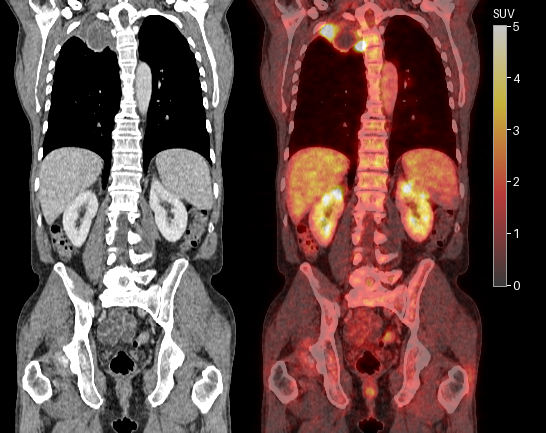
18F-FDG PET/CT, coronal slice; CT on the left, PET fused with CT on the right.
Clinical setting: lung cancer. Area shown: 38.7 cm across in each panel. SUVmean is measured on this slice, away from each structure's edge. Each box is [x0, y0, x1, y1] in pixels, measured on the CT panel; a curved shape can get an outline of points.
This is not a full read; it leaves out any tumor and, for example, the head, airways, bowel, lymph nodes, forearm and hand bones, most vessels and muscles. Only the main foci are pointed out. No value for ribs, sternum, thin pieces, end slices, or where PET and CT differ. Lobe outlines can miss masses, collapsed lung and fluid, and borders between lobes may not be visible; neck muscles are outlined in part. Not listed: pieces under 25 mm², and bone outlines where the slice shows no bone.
The plane lies in the back part of the trunk.
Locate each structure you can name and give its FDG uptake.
Left kidney [149, 178, 187, 241]: SUVmean 3.0. Right kidney [62, 189, 97, 246]: SUVmean 3.2. Liver, [39, 146, 101, 224], SUVmean 2.6. Left lower lobe, [139, 45, 210, 170], SUVmean 0.6. Right lower lobe, [43, 54, 120, 186], SUVmean 0.5. The left upper lobe is at [139, 15, 193, 57], SUVmean 0.4. Right upper lobe, [54, 37, 113, 78], SUVmean 0.5. Spleen, [155, 148, 212, 209], SUVmean 2.2. Aorta, [135, 62, 151, 115], SUVmean 1.9. Left deep back muscles at [130, 0, 140, 5]. Right deep back muscles at [102, 0, 114, 3]. Left gluteus maximus at [221, 328, 227, 353]. Right gluteus maximus: [21, 328, 26, 344]. Left gluteus medius [175, 268, 223, 361]: SUVmean 0.7. Right gluteus medius, [25, 272, 66, 361], SUVmean 0.6. Right gluteus minimus: outline 70,321 70,335 67,342 62,344 50,357 41,357 45,352 52,349 59,339 66,335. The left psoas is at [141, 199, 157, 246], SUVmean 0.6. Right psoas [83, 195, 107, 276]: SUVmean 0.7. Right iliopsoas at [68, 268, 89, 297]. Left ilium, acetabulum and ischium outline 177,259 185,259 187,265 173,292 173,299 171,300 171,318 173,321 171,322 169,336 182,352 183,359 171,375 173,379 171,389 162,402 152,406 148,396 158,383 158,354 165,335 163,326 155,319 158,318 163,281 169,275: SUVmean 1.4. Right ilium, acetabulum and ischium outline 56,262 63,264 65,273 73,285 73,290 83,302 86,302 88,307 91,323 87,332 87,340 89,353 91,354 92,381 101,399 101,404 98,408 92,408 80,395 78,375 71,370 70,360 64,351 64,347 71,342 75,333 76,309 62,282 62,277 54,269: SUVmean 1.3. Sacrum [101, 285, 160, 318]: SUVmean 1.8. Left clavicle: [166, 0, 174, 3]. The right clavicle is at [68, 0, 80, 10], SUVmean 1.0. Left femur [191, 366, 221, 413]: SUVmean 0.8. Right femur, [23, 360, 51, 402] and [60, 356, 67, 365], SUVmean 0.7. The left humerus is at [194, 0, 207, 3]. The right humerus is at [29, 0, 55, 14], SUVmean 0.5. Left scapula, outline 175,0 183,0 184,2 193,0 199,4 204,4 205,2 207,4 202,25 215,62 218,90 217,104 215,106 213,106 212,102 213,73 199,24 187,10 176,12 174,8, SUVmean 1.1. The right scapula is at outline 55,7 56,7 56,8 58,9 58,12 59,14 58,16 56,17 55,19 55,21 53,22 52,25 51,25 50,27 48,28 47,35 45,37 44,48 42,51 42,55 41,56 41,63 40,64 40,66 39,67 39,70 38,71 38,74 37,75 37,81 36,82 36,91 35,92 35,95 36,96 36,100 39,105 39,108 37,111 36,110 36,103 35,102 35,82 37,78 37,69 38,68 38,62 39,61 39,58 40,57 40,52 41,51 41,47 42,46 42,37 40,33 40,30 37,25 37,22 35,18 35,15 50,15 53,9 54,9 and [62, 6, 70, 20], SUVmean 1.1. Vertebrae (parts of 17 levels), [109, 2, 135, 12] and [128, 9, 141, 23] and [109, 13, 122, 29] and [116, 30, 136, 48] and [117, 47, 136, 61] and [119, 62, 135, 76] and [121, 77, 133, 89] and [121, 92, 133, 102] and [120, 105, 136, 117] and [115, 120, 140, 134] and [113, 135, 140, 151] and [111, 154, 140, 170] and [109, 172, 140, 190] and [109, 191, 138, 211] and [108, 210, 118, 230] and [128, 212, 135, 222] and [106, 231, 113, 243] and [128, 231, 140, 243] and [109, 247, 114, 250] and [129, 249, 151, 261] and [106, 253, 114, 263] and [109, 266, 127, 271] and [103, 270, 154, 291], SUVmean 2.4. Right ribs: [97, 13, 107, 18] and [67, 22, 78, 33] and [111, 28, 114, 35] and [54, 45, 59, 55] and [49, 62, 54, 70] and [46, 73, 51, 81] and [45, 86, 50, 95] and [45, 101, 49, 110] and [43, 122, 46, 132] and [38, 148, 42, 158] and [35, 178, 38, 190] and [37, 216, 40, 226]. The left ribs are at [142, 9, 160, 16] and [164, 15, 181, 27] and [134, 26, 137, 33] and [188, 37, 193, 48] and [195, 52, 199, 61] and [199, 67, 204, 76] and [200, 82, 206, 91] and [202, 97, 207, 108] and [205, 120, 210, 132] and [210, 148, 213, 162] and [214, 184, 217, 198] and [208, 223, 212, 231].
Increased uptake in or close to the left kidney lies at [156, 182, 165, 194], [163, 217, 174, 230] and [174, 193, 178, 198]; brightest of these: peak above SUV 5, the top of the scale. On PET there is increased uptake at [73, 217, 78, 220], [76, 187, 95, 205] and [76, 223, 83, 235], in or next to the right kidney (highest among them: peak above SUV 5, the top of the scale).
Focal uptake in the chest, right of the midline, next to the right upper lobe and a right rib, at [74, 24, 88, 38]: peak above SUV 5, the top of the scale. Focal uptake in the chest, right of the midline, next to the spine and the right upper lobe, at [108, 39, 119, 51]: peak above SUV 5, the top of the scale.